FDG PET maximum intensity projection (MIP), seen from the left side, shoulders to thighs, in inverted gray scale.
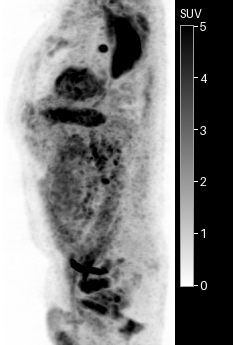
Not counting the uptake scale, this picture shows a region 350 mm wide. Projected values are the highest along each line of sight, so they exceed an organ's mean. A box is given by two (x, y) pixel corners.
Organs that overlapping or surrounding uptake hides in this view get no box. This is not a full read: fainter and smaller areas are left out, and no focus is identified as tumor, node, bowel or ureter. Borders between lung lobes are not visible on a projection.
Heart, (43, 58)-(114, 107), peak over SUV 5, where the scale ends. The stomach is at (33, 102)-(110, 147), peak over SUV 5, where the scale ends. Urinary bladder (71, 262)-(112, 302): peak over SUV 5, where the scale ends. Kidney region, (75, 131)-(125, 194), peak over SUV 5, where the scale ends.
Increased uptake at the level of the chest covers (101, 5)-(143, 80) (peak over SUV 5, where the scale ends). There is a focus of increased uptake at the level of the pelvis (peak over SUV 5, where the scale ends), at (80, 248)-(101, 266). A focus of increased uptake lies at the level of the chest, at (97, 70)-(107, 95); peak SUV 4.4 in this picture. There is a focus of increased uptake at the level of the lower neck (peak SUV 3.4 in this picture), at (98, 0)-(107, 9). Focal uptake at the level of the chest, at (56, 40)-(67, 47): peak SUV 3.3 in this picture.
Further increased uptake at (59, 145)-(87, 162), (119, 319)-(136, 333) and (111, 304)-(119, 317) (highest among them: peak over SUV 5, where the scale ends) lies outside the named organs, though on this projection it may overlap them. There is also increased uptake at (80, 299)-(110, 315), (88, 138)-(104, 168) and (97, 292)-(113, 302) on this projection (highest among them: peak over SUV 5, where the scale ends).